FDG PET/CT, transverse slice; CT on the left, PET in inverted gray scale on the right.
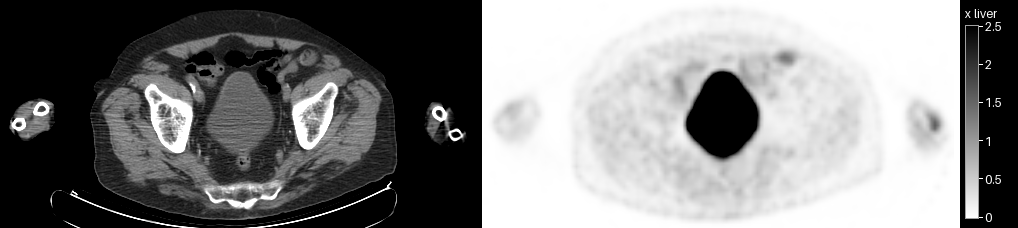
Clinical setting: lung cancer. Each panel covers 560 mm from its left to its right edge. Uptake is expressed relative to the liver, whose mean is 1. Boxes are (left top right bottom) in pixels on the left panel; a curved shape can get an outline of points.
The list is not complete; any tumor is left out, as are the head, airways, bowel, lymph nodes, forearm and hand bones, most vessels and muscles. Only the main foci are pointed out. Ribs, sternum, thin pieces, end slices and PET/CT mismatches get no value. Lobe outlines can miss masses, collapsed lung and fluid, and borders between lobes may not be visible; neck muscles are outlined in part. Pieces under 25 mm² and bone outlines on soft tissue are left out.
Pelvis.
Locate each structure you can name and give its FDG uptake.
Urinary bladder, (209 74 271 139), peak above 2.5 times the liver's mean, the top of the scale. The left iliac artery is at (284 85 289 89). Right external iliac or femoral artery: (188 80 197 93). The left external iliac vein is at (283 89 289 101). Right iliac vein: (194 88 203 102). Left gluteus maximus, outline 349,146 364,146 358,168 343,172 338,177 325,174 324,181 318,181 312,188 288,201 280,201 280,194 314,175 313,168 320,157, mean uptake 0.3 times the liver's. The right gluteus maximus is at outline 118,151 161,162 202,193 206,200 201,203 168,194 161,191 153,180 140,181 132,178 122,165, mean uptake 0.3 times the liver's. The left gluteus medius is at (320 91 375 153), mean uptake 0.4 times the liver's. Right gluteus medius, (106 102 144 154), mean uptake 0.4 times the liver's. Left gluteus minimus, outline 349,88 353,88 356,94 347,116 328,139 322,140 339,109 344,91, mean uptake 0.2 times the liver's. Right gluteus minimus outline 130,94 137,97 139,109 159,144 143,136 132,122 126,108 126,99: mean uptake 0.4 times the liver's. Left iliopsoas, (292 70 344 101), mean uptake 0.3 times the liver's. Right iliopsoas (137 75 189 102): mean uptake 0.5 times the liver's. The left ilium is at (293 83 337 149), mean uptake 0.2 times the liver's. Right ilium, (145 85 191 152), mean uptake 0.3 times the liver's. Sacrum, (205 181 280 208), mean uptake 0.5 times the liver's.
Increased uptake in or close to the urinary bladder lies at (204 71 275 157); peak above 2.5 times the liver's mean, the top of the scale.